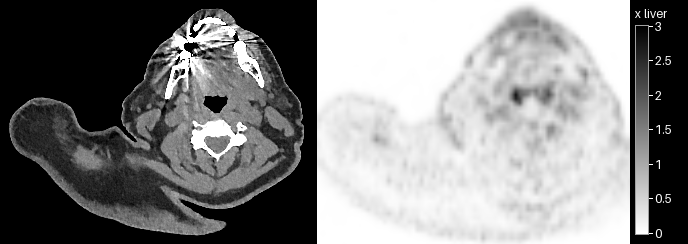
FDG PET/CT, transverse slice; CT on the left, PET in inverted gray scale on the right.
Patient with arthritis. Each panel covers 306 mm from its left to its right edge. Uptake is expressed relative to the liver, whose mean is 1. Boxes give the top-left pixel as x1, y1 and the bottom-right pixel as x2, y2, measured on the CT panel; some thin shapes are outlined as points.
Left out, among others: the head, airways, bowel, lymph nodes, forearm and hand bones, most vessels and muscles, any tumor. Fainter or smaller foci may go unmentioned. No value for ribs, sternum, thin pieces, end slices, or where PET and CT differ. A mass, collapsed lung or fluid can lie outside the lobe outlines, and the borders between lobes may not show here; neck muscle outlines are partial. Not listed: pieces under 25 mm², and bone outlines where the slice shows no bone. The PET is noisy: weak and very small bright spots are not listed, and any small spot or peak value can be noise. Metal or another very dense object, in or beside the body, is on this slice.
Level of the middle cervical spine.
The cervical vertebrae (parts of two levels) are at x1=188 y1=121 x2=229 y2=154 and x1=236 y1=135 x2=244 y2=138 and x1=231 y1=139 x2=246 y2=146, mean uptake 0.7 times the liver's.
Focal uptake at the level of the middle of the neck, right of the midline, in front of the spine, at x1=193 y1=87 x2=213 y2=104: peak uptake 2.7 times the liver's mean. Focal uptake at the level of the middle of the neck, left of the midline, in front of the spine, at x1=223 y1=86 x2=235 y2=103: peak uptake 2.1 times the liver's mean.